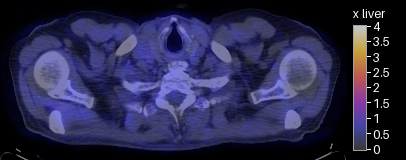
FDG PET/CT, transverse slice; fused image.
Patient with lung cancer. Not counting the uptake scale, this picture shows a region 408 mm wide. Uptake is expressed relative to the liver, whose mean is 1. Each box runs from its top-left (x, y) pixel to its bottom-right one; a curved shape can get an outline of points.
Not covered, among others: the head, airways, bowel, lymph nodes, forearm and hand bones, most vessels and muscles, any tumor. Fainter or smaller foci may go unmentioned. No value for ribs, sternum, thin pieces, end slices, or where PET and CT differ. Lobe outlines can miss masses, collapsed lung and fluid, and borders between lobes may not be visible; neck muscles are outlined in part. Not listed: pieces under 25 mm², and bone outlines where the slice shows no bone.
Level of the thoracic inlet.
Anatomy and uptake:
Left lobe of the thyroid: (189, 41) to (198, 56)
Right lobe of the thyroid: (150, 40) to (160, 60)
Left paraspinal muscles: (183, 109) to (206, 133)
Right paraspinal muscles: (148, 110) to (171, 132)
Left clavicle: (213, 43) to (231, 63)
Right clavicle: (116, 36) to (135, 56)
Left humerus: (279, 49) to (317, 93)
Right humerus: (33, 50) to (69, 92)
Left scapula: (251, 80) to (296, 103) and (285, 110) to (301, 127)
Right scapula: (48, 80) to (93, 107) and (48, 111) to (63, 132)
Vertebrae (parts of three levels): (163, 64) to (188, 80) and outline (165, 83) (185, 83) (190, 90) (201, 91) (177, 120) (168, 109) (156, 103) (161, 86) and (195, 98) to (208, 109) and (144, 104) to (155, 115)
Right ribs: (124, 82) to (158, 92) and (132, 106) to (140, 110)
Left rib: (196, 76) to (227, 89)